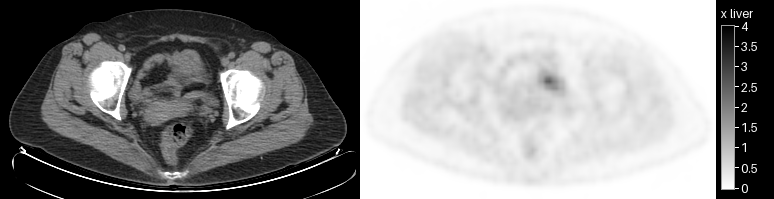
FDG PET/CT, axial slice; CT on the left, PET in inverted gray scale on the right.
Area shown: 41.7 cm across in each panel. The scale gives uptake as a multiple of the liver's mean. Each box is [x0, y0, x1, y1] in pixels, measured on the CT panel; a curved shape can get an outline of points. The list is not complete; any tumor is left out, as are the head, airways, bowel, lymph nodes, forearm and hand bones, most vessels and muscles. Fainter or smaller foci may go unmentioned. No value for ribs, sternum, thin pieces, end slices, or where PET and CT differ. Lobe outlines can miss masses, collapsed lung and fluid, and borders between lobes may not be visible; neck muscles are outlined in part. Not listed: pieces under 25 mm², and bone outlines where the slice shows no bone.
The slice passes through the pelvis.
Left external iliac or femoral artery: [228, 52, 234, 58]. The right external iliac or femoral artery is at [118, 45, 124, 51]. The left external iliac or femoral vein is at [221, 58, 228, 66]. Right external iliac or femoral vein at [124, 53, 130, 62]. Left gluteus maximus, outline 301,111 307,114 309,124 300,138 212,169 196,169 196,161 206,152 284,122, about 0.4 x liver. The right gluteus maximus is at outline 49,100 69,116 133,146 148,160 151,172 144,172 118,161 89,144 54,130 43,117 43,109, about 0.5 x liver. Left gluteus medius [273, 78, 300, 120]: about 0.5 x liver. The right gluteus medius is at [51, 66, 72, 109], about 0.6 x liver. Left gluteus minimus [262, 73, 281, 115]: about 0.5 x liver. Right gluteus minimus at [73, 78, 93, 107]. Left iliopsoas muscle, [230, 50, 262, 70], about 0.5 x liver. The right iliopsoas muscle is at [90, 42, 121, 60], about 0.5 x liver. Left iliac bone and acetabulum [221, 70, 258, 128]: about 0.5 x liver. The right iliac bone and acetabulum are at [91, 62, 129, 119], about 0.6 x liver. The coccyx or lowest sacrum is at [161, 172, 185, 178]. The left femur is at [236, 76, 263, 105], about 0.2 x liver. Right femur: [89, 69, 111, 92].
There is increased uptake at [185, 78, 192, 83] (up to 2.5 x liver).